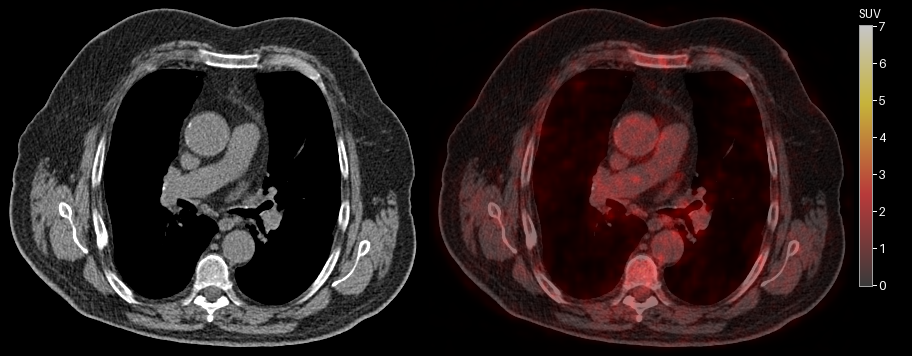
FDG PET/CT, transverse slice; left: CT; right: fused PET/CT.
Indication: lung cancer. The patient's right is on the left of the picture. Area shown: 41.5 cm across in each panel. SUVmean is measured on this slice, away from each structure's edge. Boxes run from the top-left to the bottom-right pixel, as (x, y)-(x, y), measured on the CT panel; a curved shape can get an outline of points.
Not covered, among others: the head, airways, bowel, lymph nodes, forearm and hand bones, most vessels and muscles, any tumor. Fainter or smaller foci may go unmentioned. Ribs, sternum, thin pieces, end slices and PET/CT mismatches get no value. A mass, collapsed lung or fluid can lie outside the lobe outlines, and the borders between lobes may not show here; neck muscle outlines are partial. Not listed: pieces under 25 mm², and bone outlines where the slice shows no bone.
Chest.
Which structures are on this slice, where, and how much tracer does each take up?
| Structure | Location | Uptake |
|---|---|---|
| lower lobe of the left lung | (235, 219)-(331, 304) | mean SUV 0.5 |
| lower lobe of the right lung | (111, 202)-(217, 298) | mean SUV 0.5 |
| middle lobe of the right lung | (114, 96)-(176, 201) | - |
| upper lobe of the left lung | (258, 73)-(339, 232) | mean SUV 0.4 |
| upper lobe of the right lung | (123, 70)-(202, 147) and (104, 131)-(156, 213) | mean SUV 0.5 |
| aorta | (185, 113)-(228, 155) and (221, 230)-(254, 263) | mean SUV 1.4 |
| pulmonary artery | outline (245, 124) (256, 128) (257, 139) (239, 175) (204, 195) (176, 199) (169, 195) (169, 188) (175, 180) (222, 159) (235, 128) and (265, 210)-(280, 229) | mean SUV 1.3 |
| left paraspinal muscles | (217, 307)-(259, 323) | mean SUV 0.7 |
| right paraspinal muscles | (164, 305)-(205, 323) | mean SUV 1.1 |
| left scapula | (333, 240)-(369, 284) | - |
| right scapula | (59, 203)-(86, 251) | - |
| sternum | (202, 51)-(259, 67) | - |
| vertebrae (parts of three levels) | (197, 256)-(228, 289) and (197, 296)-(204, 300) and (218, 297)-(225, 301) and (194, 299)-(228, 313) and (208, 314)-(211, 321) | mean SUV 2.2 |
| right ribs | (92, 140)-(103, 186) and (94, 211)-(107, 249) and outline (106, 273) (113, 274) (121, 284) (125, 285) (130, 290) (133, 300) (137, 303) (129, 303) (124, 300) (114, 289) and (185, 284)-(198, 299) | - |
| left ribs | (338, 140)-(347, 178) and (338, 202)-(348, 230) and outline (334, 251) (337, 251) (336, 261) (327, 278) (310, 296) (300, 301) (308, 295) and (227, 284)-(242, 304) | - |